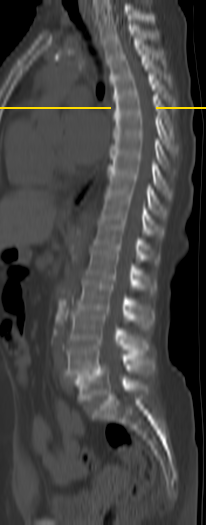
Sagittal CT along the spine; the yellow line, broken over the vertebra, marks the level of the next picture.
The line runs through the body of T6.
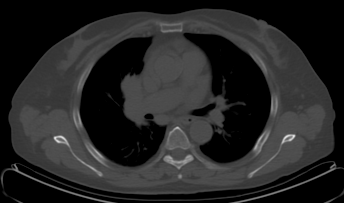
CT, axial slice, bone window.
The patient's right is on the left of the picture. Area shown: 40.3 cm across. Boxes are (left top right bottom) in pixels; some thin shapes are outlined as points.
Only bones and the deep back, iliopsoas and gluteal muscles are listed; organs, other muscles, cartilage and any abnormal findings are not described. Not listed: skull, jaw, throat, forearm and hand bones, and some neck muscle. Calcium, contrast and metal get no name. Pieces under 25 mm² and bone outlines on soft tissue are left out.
T6 vertebra at (165 127 190 149) and (163 156 193 168). Left 4th rib: (251 52 266 74). The left 5th rib is at (271 95 277 116). Left 6th rib at (253 130 269 156). Left 7th rib at (192 150 212 166). The right 4th rib is at (77 63 91 92). The right 5th rib is at (73 110 81 130). The right 6th rib is at (86 143 107 166). The sternum is at (160 22 182 32). The left scapula is at (249 134 294 176). Right scapula at outline 56,135 62,135 67,140 74,154 99,171 101,175 76,158 67,145 58,143 54,139 54,136. Left deep back muscles at (183 163 209 178). Right deep back muscles: (147 164 175 178).